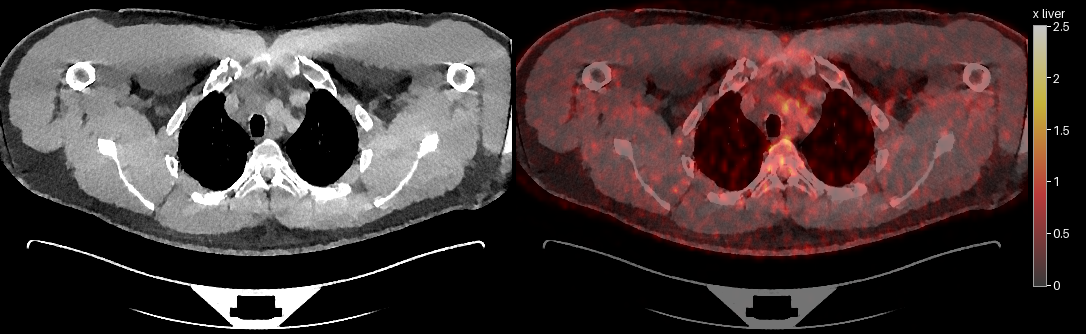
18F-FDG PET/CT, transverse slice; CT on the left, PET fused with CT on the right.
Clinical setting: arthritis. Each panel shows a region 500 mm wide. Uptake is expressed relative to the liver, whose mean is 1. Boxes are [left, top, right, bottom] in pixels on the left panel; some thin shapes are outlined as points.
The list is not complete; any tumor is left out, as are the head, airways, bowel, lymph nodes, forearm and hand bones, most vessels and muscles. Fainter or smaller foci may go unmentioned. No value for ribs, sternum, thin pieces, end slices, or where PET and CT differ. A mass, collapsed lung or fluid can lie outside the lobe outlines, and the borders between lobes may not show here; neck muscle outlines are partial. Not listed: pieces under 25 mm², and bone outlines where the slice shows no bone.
The slice passes through the chest.
On this slice:
Upper lobe of the left lung: [287, 89, 358, 186]; about 0.3 x liver
Upper lobe of the right lung: [176, 90, 254, 190]; about 0.3 x liver
Left paraspinal muscles: [272, 190, 303, 215]; about 0.4 x liver
Right paraspinal muscles: [232, 190, 265, 216]; about 0.4 x liver
Left humerus: [447, 62, 475, 91]; about 0.4 x liver
Right humerus: [66, 61, 94, 89]; about 0.3 x liver
Left scapula: outline 430,135 436,135 438,139 435,150 425,154 401,189 378,206 375,202 389,196 410,174 414,162 418,160 422,141
Right scapula: outline 100,138 111,139 123,177 144,199 151,202 152,209 126,186 115,162 101,154 98,147; about 0.3 x liver
Sternum: [237, 55, 298, 77]
Vertebrae (parts of two levels): [252, 141, 283, 163] and outline 275,164 278,164 281,174 298,188 298,197 281,186 269,190 258,186 241,197 236,195 255,174 256,165 263,167 260,177 264,183 271,184 276,174 272,166; about 0.7 x liver
Right ribs: [203, 58, 237, 95] and [166, 102, 185, 133] and [166, 156, 176, 176] and [229, 162, 252, 189] and [192, 191, 223, 204]
Left ribs: [299, 56, 336, 95] and [355, 105, 371, 130] and [361, 150, 371, 170] and outline 285,161 287,163 287,165 290,170 303,181 308,187 309,185 310,185 311,187 314,188 333,188 335,185 339,185 340,183 342,183 343,185 348,185 348,186 350,187 350,190 349,190 345,195 334,196 333,198 324,198 323,196 321,196 320,198 320,197 318,196 317,198 317,193 315,192 314,190 312,190 310,187 304,186 301,188 286,175 283,170 283,164